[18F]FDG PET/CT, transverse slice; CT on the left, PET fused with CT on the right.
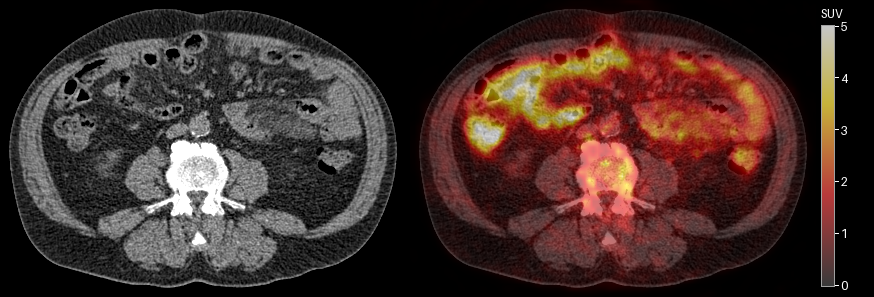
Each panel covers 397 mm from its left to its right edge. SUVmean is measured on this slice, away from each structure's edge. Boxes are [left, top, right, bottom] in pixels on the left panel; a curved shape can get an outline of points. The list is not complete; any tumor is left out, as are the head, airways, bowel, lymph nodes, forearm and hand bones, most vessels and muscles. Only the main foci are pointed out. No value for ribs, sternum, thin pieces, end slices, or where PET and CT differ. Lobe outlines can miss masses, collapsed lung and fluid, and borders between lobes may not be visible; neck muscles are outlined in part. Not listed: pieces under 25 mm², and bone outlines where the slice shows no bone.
Abdomen.
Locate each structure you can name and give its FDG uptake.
Anatomy and uptake:
- Right kidney: [107, 151, 117, 162]
- Aorta: [188, 115, 209, 136]; SUVmean 1.9
- Inferior vena cava: [167, 123, 187, 137]
- Left deep back muscles: [207, 215, 271, 267]; SUVmean 0.7
- Right deep back muscles: [127, 217, 191, 265]; SUVmean 0.7
- Left psoas: [227, 152, 266, 200]; SUVmean 0.9
- Right psoas: [125, 149, 163, 197]; SUVmean 0.8
- Vertebrae (parts of two levels): [145, 147, 244, 214] and [181, 203, 191, 213] and [202, 203, 214, 214] and [193, 234, 203, 244]; SUVmean 2.4
Further areas of uptake in the abdomen or pelvis: [88, 67, 131, 114], [62, 121, 91, 145], [144, 111, 170, 123], [184, 51, 212, 63], [158, 65, 172, 70] and [127, 116, 138, 124]; highest among them: peak above SUV 5, the top of the scale.